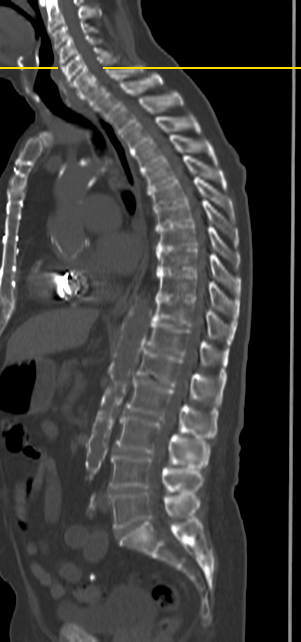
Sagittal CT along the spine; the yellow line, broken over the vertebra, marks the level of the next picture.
The line crosses the C5 vertebral body.
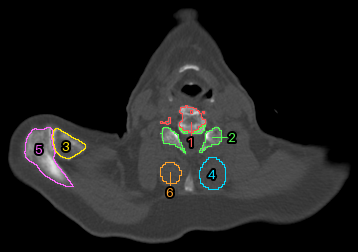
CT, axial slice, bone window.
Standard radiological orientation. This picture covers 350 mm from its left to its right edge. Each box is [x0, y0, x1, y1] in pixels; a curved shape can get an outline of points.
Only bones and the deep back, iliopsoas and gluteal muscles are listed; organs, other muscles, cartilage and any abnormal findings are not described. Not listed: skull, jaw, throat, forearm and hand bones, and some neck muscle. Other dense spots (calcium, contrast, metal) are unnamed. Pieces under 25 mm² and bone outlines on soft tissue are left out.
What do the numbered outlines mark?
1: C5 vertebra
2: C6 vertebra
3: right clavicle
4: left deep back muscles (part)
5: right scapula
6: right deep back muscles (part)
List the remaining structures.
Part of C7: [185, 177, 193, 190]